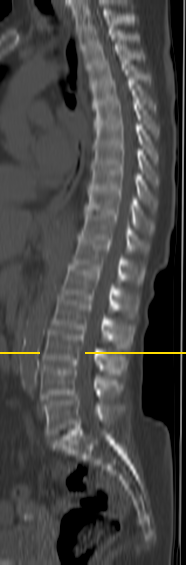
Sagittal CT along the spine; the yellow line, broken over the vertebra, marks the level of the next picture.
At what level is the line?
The line runs through the body of L3.
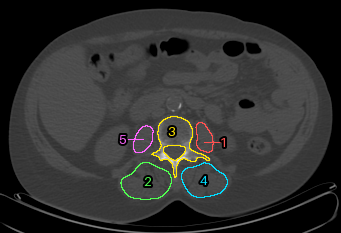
Transverse CT slice, bone window.
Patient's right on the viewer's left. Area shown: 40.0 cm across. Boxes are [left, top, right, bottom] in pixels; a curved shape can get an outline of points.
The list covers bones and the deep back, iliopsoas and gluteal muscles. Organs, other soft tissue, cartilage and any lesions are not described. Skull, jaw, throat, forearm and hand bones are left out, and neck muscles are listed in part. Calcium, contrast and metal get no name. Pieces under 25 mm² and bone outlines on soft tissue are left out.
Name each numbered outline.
1: left psoas
2: right deep back muscles
3: L3 vertebra
4: left deep back muscles
5: right psoas